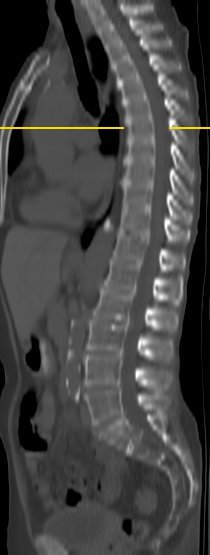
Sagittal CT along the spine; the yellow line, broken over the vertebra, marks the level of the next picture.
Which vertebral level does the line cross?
Level: T7.
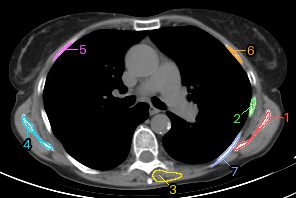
CT, axial slice, soft-tissue window.
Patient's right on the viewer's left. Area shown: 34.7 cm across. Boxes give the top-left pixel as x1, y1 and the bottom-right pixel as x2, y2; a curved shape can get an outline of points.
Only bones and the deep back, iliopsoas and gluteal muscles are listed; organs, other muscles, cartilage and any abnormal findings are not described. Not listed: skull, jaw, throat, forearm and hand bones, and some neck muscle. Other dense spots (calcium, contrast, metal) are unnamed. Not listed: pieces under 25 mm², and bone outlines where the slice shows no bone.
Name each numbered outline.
1: left scapula
2: left rib
3: left paraspinal muscles
4: right scapula
5: right rib
6: left rib
7: left rib
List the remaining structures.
T7: x1=133 y1=127 x2=157 y2=156 and x1=125 y1=160 x2=172 y2=173
Sternum: x1=133 y1=19 x2=160 y2=30
Right paraspinal muscles: x1=116 y1=170 x2=144 y2=183
Right ribs: x1=38 y1=78 x2=44 y2=93 and x1=42 y1=111 x2=51 y2=133 and x1=67 y1=155 x2=97 y2=173
Left rib: x1=248 y1=72 x2=255 y2=85